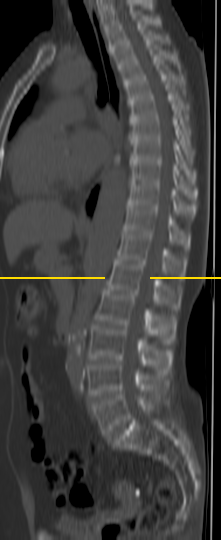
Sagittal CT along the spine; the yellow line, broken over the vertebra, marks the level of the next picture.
The line runs through the body of L1.
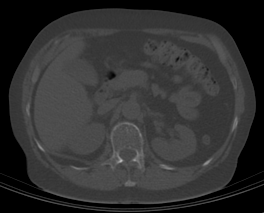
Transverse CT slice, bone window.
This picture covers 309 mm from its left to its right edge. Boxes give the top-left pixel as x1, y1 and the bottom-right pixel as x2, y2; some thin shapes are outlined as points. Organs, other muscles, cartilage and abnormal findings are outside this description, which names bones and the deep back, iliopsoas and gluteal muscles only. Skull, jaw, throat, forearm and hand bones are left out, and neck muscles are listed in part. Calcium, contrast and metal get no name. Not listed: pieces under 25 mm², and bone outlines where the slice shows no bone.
Part of T12 at x1=125 y1=180 x2=134 y2=185. L1 vertebra: x1=102 y1=122 x2=144 y2=171. Left 9th rib at x1=232 y1=79 x2=236 y2=88. The left 10th rib is at x1=232 y1=117 x2=237 y2=130. Left 11th rib: x1=203 y1=159 x2=211 y2=165. Left 12th rib at x1=159 y1=165 x2=173 y2=169. Right 10th rib at x1=26 y1=103 x2=29 y2=114. Right 11th rib at x1=35 y1=140 x2=43 y2=151. Right 12th rib at x1=71 y1=166 x2=84 y2=169. Left deep back muscles: x1=137 y1=166 x2=187 y2=189. The right deep back muscles are at x1=67 y1=168 x2=124 y2=188. Right psoas: x1=105 y1=147 x2=108 y2=153.